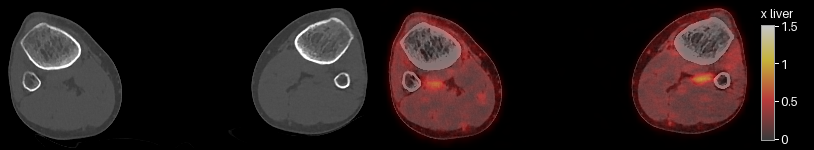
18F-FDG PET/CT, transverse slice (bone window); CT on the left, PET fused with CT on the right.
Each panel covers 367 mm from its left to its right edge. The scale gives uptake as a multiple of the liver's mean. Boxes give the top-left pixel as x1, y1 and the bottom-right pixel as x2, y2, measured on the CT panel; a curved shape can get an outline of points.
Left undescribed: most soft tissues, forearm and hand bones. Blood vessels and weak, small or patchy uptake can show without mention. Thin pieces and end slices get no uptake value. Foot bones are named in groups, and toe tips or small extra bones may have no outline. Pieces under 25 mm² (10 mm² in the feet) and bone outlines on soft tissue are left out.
The slice passes through the lower legs.
Left fibula: x1=334 y1=71 x2=350 y2=87. Right fibula x1=21 y1=71 x2=40 y2=90: mean uptake 0.1 times the liver's. Left tibia, x1=295 y1=16 x2=353 y2=64, mean uptake 0.1 times the liver's. The right tibia is at x1=20 y1=22 x2=82 y2=70, mean uptake 0.1 times the liver's.